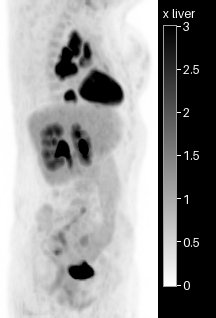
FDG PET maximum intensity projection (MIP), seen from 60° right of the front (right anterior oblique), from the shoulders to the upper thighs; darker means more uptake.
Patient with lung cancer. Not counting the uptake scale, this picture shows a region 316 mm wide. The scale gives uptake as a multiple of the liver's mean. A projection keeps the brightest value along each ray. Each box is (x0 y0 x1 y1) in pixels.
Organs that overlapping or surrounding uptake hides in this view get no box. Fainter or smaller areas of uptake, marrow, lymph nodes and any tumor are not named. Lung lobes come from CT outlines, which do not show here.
[{"structure": "heart", "location": "(61 62 125 110)", "uptake": "peak above 3 times the liver's mean, the top of the scale"}, {"structure": "liver", "location": "(26 102 125 190)", "uptake": "projected value about 1.0 x the liver's mean"}, {"structure": "left kidney", "location": "(64 119 98 175)", "uptake": "peak above 3 times the liver's mean, the top of the scale"}, {"structure": "right kidney", "location": "(36 119 73 178)", "uptake": "peak above 3 times the liver's mean, the top of the scale"}, {"structure": "urinary bladder", "location": "(64 259 96 280)", "uptake": "peak above 3 times the liver's mean, the top of the scale"}]
An area of increased uptake lies in the chest, near the midline, covering (53 29 93 80); peak above 3 times the liver's mean, the top of the scale. Focal uptake in the chest, right of the midline, at (63 88 77 103): peak above 3 times the liver's mean, the top of the scale.